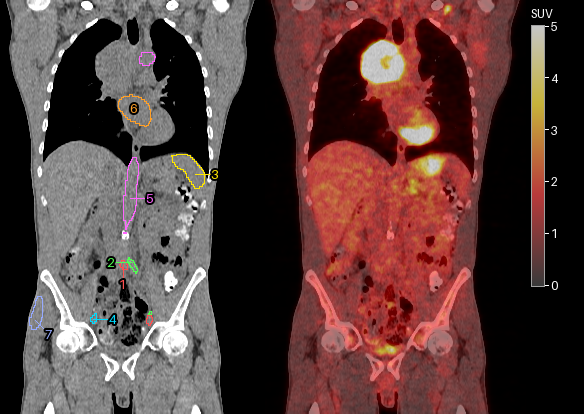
PET/CT with FDG, coronal slice; CT on the left, PET fused with CT on the right.
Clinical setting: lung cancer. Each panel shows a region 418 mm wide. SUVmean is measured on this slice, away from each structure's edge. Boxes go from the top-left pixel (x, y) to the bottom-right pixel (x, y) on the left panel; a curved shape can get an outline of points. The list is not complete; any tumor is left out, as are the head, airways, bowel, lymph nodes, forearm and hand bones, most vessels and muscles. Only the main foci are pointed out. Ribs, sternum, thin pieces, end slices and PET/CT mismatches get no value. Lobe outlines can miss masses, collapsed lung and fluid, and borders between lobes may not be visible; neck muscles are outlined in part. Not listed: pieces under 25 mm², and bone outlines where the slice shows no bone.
The plane lies in the middle of the trunk.
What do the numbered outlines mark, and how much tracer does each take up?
1: left iliac or femoral vein
2: left iliac or femoral artery
3: spleen, SUVmean 1.8, similar to the liver
4: right external iliac or femoral vein
5: aorta, SUVmean 1.9, similar to the liver
6: left atrium, SUVmean 1.7, similar to the liver
7: right gluteus medius, SUVmean 0.7
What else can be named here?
Urinary bladder: (105, 343) to (130, 355); peak SUV 4.6 in this picture
Liver: (43, 140) to (122, 256); SUVmean 1.9
Left lower lobe: (141, 114) to (207, 173); SUVmean 0.6, well below the liver
Right lower lobe: (43, 101) to (130, 164); SUVmean 0.4, well below the liver
Right middle lobe: (62, 94) to (108, 110)
Left upper lobe: (150, 21) to (206, 119); SUVmean 0.5, well below the liver
Right upper lobe: (50, 19) to (120, 104); SUVmean 0.4, well below the liver
Pancreas: (156, 184) to (173, 190); SUVmean 2.0, similar to the liver
Stomach: (144, 155) to (174, 179); SUVmean 3.7, above the liver
Myocardium: (141, 111) to (174, 143); SUVmean 2.6, above the liver
Left ventricle: (147, 120) to (165, 134)
Right iliac artery: (92, 307) to (97, 312) and (108, 272) to (111, 278)
Inferior vena cava: (100, 167) to (118, 252); SUVmean 1.8, similar to the liver
Pulmonary artery: (104, 81) to (124, 95) and (141, 71) to (154, 83); SUVmean 1.4, below the liver
Left gluteus medius: (194, 287) to (210, 329); SUVmean 0.9
Left gluteus minimus: (186, 288) to (201, 334); SUVmean 1.1
Right gluteus minimus: (43, 285) to (56, 325); SUVmean 0.8
Left iliopsoas: outline (144, 260) (150, 264) (152, 273) (159, 281) (165, 296) (171, 294) (188, 279) (187, 287) (175, 303) (173, 310) (169, 316) (163, 319) (153, 316) (148, 285) (144, 276) (144, 268) (142, 267) and (175, 350) to (192, 376); SUVmean 1.2
Right iliopsoas: (57, 274) to (96, 321) and (56, 358) to (67, 374); SUVmean 1.1
Left hip bone: outline (197, 268) (202, 268) (205, 274) (193, 287) (189, 296) (189, 301) (184, 311) (184, 319) (182, 320) (182, 329) (172, 329) (167, 332) (163, 337) (162, 346) (158, 349) (153, 349) (149, 346) (140, 349) (133, 365) (133, 379) (131, 379) (122, 370) (122, 363) (134, 352) (139, 351) (147, 333) (155, 322) (167, 322) (171, 319); SUVmean 1.8
Right ilium and acetabulum: outline (43, 270) (47, 270) (53, 279) (72, 319) (76, 322) (85, 322) (93, 332) (96, 346) (89, 349) (81, 349) (75, 335) (71, 332) (63, 331) (59, 327) (61, 311) (50, 288) (41, 278); SUVmean 1.6
Right pubic bone: (101, 352) to (118, 379); SUVmean 1.4
Left clavicle: (166, 0) to (177, 10)
Right clavicle: (81, 2) to (91, 10)
Left femur: (163, 330) to (187, 355) and (191, 403) to (199, 413); SUVmean 0.8
Right femur: (56, 330) to (78, 353) and (44, 401) to (53, 413); SUVmean 0.8
Left humerus: (213, 0) to (227, 12)
Right humerus: (27, 0) to (49, 10); SUVmean 0.7
Right ribs: (86, 19) to (96, 27) and (70, 34) to (75, 42) and (59, 51) to (63, 55) and (51, 64) to (56, 72) and (48, 82) to (52, 91) and (45, 101) to (49, 110) and (43, 120) to (47, 130) and (39, 140) to (42, 153) and (38, 165) to (41, 175) and (41, 195) to (45, 203)
Left ribs: (164, 19) to (174, 27) and (185, 36) to (190, 42) and (196, 52) to (199, 59) and (202, 67) to (206, 76) and (205, 86) to (208, 96) and (207, 107) to (210, 117) and (207, 126) to (211, 138) and (208, 146) to (212, 158) and (207, 169) to (211, 181) and (200, 200) to (204, 207)
On PET there is increased uptake at (122, 348) to (128, 351), in or next to the urinary bladder (peak SUV 4.6 in this picture).
An area of increased uptake lies in the chest, right of the midline, next to the right upper lobe and the pulmonary artery, covering (95, 39) to (140, 83); peak above SUV 5, the top of the scale. Focal uptake in the lower neck, left of the midline, at (179, 6) to (185, 14): peak SUV 4.7 in this picture.